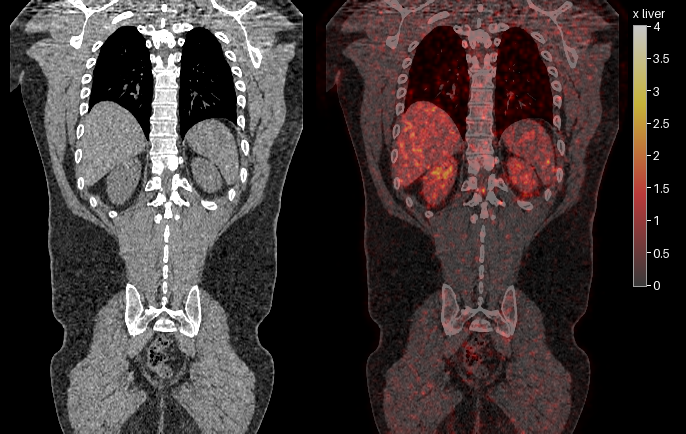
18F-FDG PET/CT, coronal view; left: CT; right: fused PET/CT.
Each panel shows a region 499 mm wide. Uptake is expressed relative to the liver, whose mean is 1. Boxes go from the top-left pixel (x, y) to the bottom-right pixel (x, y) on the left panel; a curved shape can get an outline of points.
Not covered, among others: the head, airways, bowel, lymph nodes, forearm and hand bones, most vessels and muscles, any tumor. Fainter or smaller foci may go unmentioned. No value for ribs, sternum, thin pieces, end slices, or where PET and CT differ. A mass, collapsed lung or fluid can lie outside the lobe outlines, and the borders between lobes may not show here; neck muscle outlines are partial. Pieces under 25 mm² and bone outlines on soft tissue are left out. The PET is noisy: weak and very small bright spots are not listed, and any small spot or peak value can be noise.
The plane lies in the back part of the trunk.
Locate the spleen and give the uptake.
At (186, 122) to (238, 184); about 0.7 x liver.
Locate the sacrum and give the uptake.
At (134, 298) to (193, 336); about 0.4 x liver.
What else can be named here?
Left ribs: (182, 23) to (192, 30) and (214, 32) to (227, 42) and (177, 38) to (183, 44) and (225, 51) to (234, 61) and (174, 53) to (180, 61) and (232, 66) to (240, 75) and (175, 67) to (179, 75) and (235, 81) to (243, 90) and (236, 95) to (243, 107) and (237, 116) to (243, 129) and (241, 139) to (248, 154) and (179, 157) to (181, 162) and (240, 169) to (245, 181) and (180, 179) to (191, 191) and (229, 189) to (234, 198) and (200, 201) to (215, 209)
Right gluteus maximus: (69, 293) to (142, 433); about 0.2 x liver
Upper lobe of the right lung: (93, 26) to (148, 72); about 0.3 x liver
Right kidney: (105, 158) to (140, 204); about 1.3 x liver
Right paraspinal muscles: (116, 208) to (164, 307) and (140, 0) to (160, 28); about 0.2 x liver
Lower lobe of the right lung: (88, 54) to (151, 137); about 0.4 x liver
Left scapula: outline (211, 0) (215, 1) (218, 6) (222, 9) (228, 10) (229, 12) (234, 12) (235, 10) (241, 9) (249, 1) (253, 1) (253, 8) (245, 12) (241, 16) (240, 22) (245, 31) (248, 43) (252, 47) (257, 48) (259, 51) (260, 61) (257, 68) (255, 68) (252, 64) (249, 51) (247, 49) (246, 37) (243, 28) (231, 15) (221, 11) (218, 8) (215, 8); about 0.3 x liver
Left gluteus maximus: (177, 295) to (250, 433); about 0.2 x liver
Upper lobe of the left lung: (182, 28) to (230, 74); about 0.4 x liver
Liver: (80, 103) to (144, 187); here 1.0 times the whole liver's mean
Left kidney: (191, 158) to (221, 194); about 1.1 x liver
Left paraspinal muscles: (169, 202) to (217, 308) and (165, 0) to (184, 28); about 0.1 x liver
Lower lobe of the left lung: (180, 50) to (235, 138); about 0.4 x liver
Left iliac bone: (185, 286) to (199, 333); about 0.4 x liver
Vertebrae (parts of 17 levels): (161, 4) to (166, 11) and (161, 19) to (164, 27) and (172, 23) to (180, 31) and (144, 25) to (172, 39) and (153, 38) to (175, 47) and (154, 54) to (175, 71) and (155, 72) to (176, 87) and (153, 89) to (176, 103) and (151, 106) to (176, 119) and (149, 122) to (176, 135) and (150, 138) to (177, 154) and (151, 155) to (177, 172) and (171, 173) to (179, 201) and (153, 176) to (161, 190) and (175, 192) to (182, 206) and (161, 194) to (165, 203) and (152, 194) to (159, 206) and (164, 202) to (170, 217) and (154, 216) to (158, 222) and (164, 226) to (168, 241) and (163, 245) to (167, 261) and (163, 265) to (167, 276) and (162, 283) to (166, 292); about 0.5 x liver
Right scapula: outline (68, 0) (80, 0) (81, 2) (83, 4) (84, 4) (84, 5) (86, 7) (88, 7) (89, 9) (94, 9) (95, 10) (98, 10) (99, 9) (101, 9) (102, 7) (103, 7) (105, 5) (105, 4) (107, 4) (109, 3) (110, 1) (112, 0) (117, 0) (116, 0) (115, 2) (112, 3) (111, 5) (106, 6) (105, 8) (103, 9) (99, 9) (98, 11) (95, 11) (93, 12) (92, 14) (91, 14) (89, 16) (89, 17) (87, 18) (87, 20) (84, 25) (84, 27) (82, 31) (82, 37) (81, 38) (81, 43) (79, 45) (79, 47) (78, 47) (77, 49) (76, 49) (75, 47) (72, 46) (72, 45) (70, 43) (70, 40) (71, 39) (71, 37) (72, 37) (73, 35) (78, 35) (80, 33) (80, 32) (82, 31) (82, 28) (83, 27) (83, 23) (85, 21) (85, 15) (83, 12) (80, 11) (79, 9) (76, 8) (76, 7) (74, 6) (72, 3) (69, 2); about 0.3 x liver
Right ribs: (113, 12) to (131, 21) and (136, 25) to (143, 33) and (146, 40) to (151, 47) and (92, 41) to (101, 50) and (150, 54) to (154, 62) and (87, 59) to (95, 66) and (152, 70) to (154, 74) and (82, 75) to (90, 83) and (80, 88) to (89, 97) and (80, 103) to (87, 113) and (77, 123) to (83, 137) and (75, 150) to (81, 162) and (77, 177) to (82, 188) and (145, 180) to (153, 190) and (90, 196) to (95, 206) and (110, 211) to (117, 216)
Right iliac bone: (124, 284) to (142, 333); about 0.3 x liver
Increased uptake in or close to the right kidney lies at (116, 172) to (122, 173), (121, 167) to (124, 169) and (127, 166) to (135, 178); highest among them: up to 2.5 x liver.